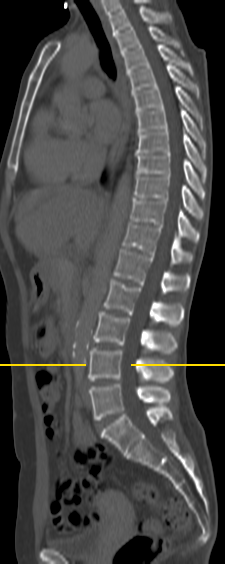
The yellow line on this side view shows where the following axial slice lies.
The slice is at L4.
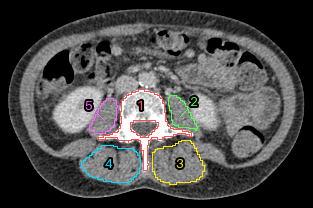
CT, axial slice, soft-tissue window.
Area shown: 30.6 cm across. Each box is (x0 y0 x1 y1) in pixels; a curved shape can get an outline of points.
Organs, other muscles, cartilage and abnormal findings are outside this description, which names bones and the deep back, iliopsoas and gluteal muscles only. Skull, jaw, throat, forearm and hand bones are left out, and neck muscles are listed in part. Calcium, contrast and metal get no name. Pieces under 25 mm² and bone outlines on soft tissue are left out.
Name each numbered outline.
1: L4 vertebra
2: left psoas
3: left deep back muscles
4: right deep back muscles
5: right psoas